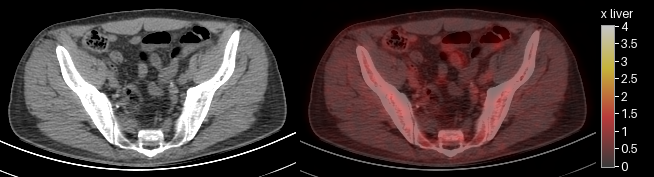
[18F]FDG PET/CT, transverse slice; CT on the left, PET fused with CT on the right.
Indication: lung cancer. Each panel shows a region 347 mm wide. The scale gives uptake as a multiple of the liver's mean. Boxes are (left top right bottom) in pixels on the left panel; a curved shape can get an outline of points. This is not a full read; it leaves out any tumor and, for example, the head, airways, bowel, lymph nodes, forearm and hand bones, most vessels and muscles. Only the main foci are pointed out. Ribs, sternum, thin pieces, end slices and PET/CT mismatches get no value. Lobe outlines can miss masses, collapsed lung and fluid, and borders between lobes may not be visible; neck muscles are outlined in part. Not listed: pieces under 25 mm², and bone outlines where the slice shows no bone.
The slice passes through the pelvis.
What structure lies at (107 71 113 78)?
Right iliac artery.
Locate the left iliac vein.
At (178 74 187 84).
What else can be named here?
Left deep back muscles: (166 150 173 154)
Sacrum: outline 188,94 191,99 186,119 186,140 181,144 149,156 115,143 114,121 121,135 131,144 138,141 138,134 142,130 158,130 162,134 162,140 166,144 170,142 176,134 177,122; mean uptake 0.9 times the liver's
Right deep back muscles: (128 151 138 154)
Right gluteus maximus: (35 111 118 157); mean uptake 0.4 times the liver's
Right gluteus medius: outline 36,51 41,52 43,58 47,85 58,96 85,113 86,118 79,119 58,111 35,110 29,104 26,75 29,60; mean uptake 0.5 times the liver's
Right ilium: outline 58,46 67,52 79,75 105,99 113,124 111,138 107,139 103,135 80,97 65,81 57,57; mean uptake 0.8 times the liver's
Left iliopsoas: (188 29 232 82); mean uptake 0.4 times the liver's
Left gluteus maximus: (188 108 254 151); mean uptake 0.4 times the liver's
Left iliac artery: (185 71 189 77)
Left gluteus medius: (213 42 265 113); mean uptake 0.4 times the liver's
Right gluteus minimus: outline 47,45 54,52 60,76 77,96 78,103 59,93 50,83 45,54; mean uptake 0.6 times the liver's
Left ilium: outline 235,31 239,33 233,70 213,92 198,129 188,140 187,119 191,92 219,70; mean uptake 0.8 times the liver's
Left gluteus minimus: outline 243,36 252,40 245,70 233,85 221,90 221,86 234,70 237,45; mean uptake 0.3 times the liver's
Right iliac vein: (109 78 117 87)
Right iliopsoas: (59 35 105 85); mean uptake 0.4 times the liver's